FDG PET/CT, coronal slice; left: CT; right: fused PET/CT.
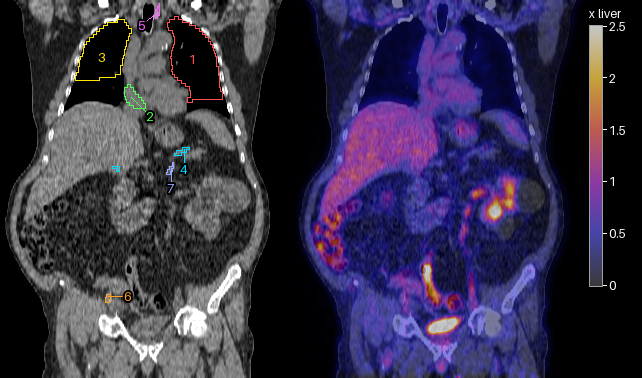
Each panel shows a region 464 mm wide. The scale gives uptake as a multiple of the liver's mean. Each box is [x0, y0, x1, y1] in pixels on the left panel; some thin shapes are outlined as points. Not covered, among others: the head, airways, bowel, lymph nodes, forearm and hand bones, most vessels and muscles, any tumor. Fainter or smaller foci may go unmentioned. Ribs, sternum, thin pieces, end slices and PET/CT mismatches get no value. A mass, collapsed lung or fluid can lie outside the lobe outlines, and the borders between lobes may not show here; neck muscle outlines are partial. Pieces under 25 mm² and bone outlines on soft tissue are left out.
The plane lies in the middle of the trunk.
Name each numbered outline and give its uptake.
1: left upper lobe, mean uptake 0.3 times the liver's
2: right atrium, mean uptake 0.8 times the liver's
3: right upper lobe, mean uptake 0.2 times the liver's
4: portal and splenic vein
5: left thyroid lobe
6: right iliac artery
7: left adrenal gland
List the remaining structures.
Urinary bladder: [131, 316, 168, 336]; peak over 2.5 x liver, where the scale ends
Left kidney: [184, 175, 222, 227]; mean uptake 1.4 times the liver's
Liver: [23, 100, 143, 221]; here 1.0 times the whole liver's mean
Left lower lobe: [187, 97, 228, 118]
Right lower lobe: [100, 97, 118, 105] and [65, 103, 71, 108]
Right middle lobe: [67, 75, 123, 102]; mean uptake 0.3 times the liver's
Pancreas: [114, 178, 134, 202] and [185, 147, 205, 158]; mean uptake 0.6 times the liver's
Spleen: [186, 112, 235, 149]; mean uptake 0.6 times the liver's
Stomach: [154, 122, 183, 146]; mean uptake 0.7 times the liver's
Right thyroid lobe: [136, 0, 141, 15]
Myocardium: [157, 87, 186, 118]
Left atrium: [140, 81, 170, 105]; mean uptake 0.8 times the liver's
Left ventricle: [158, 91, 178, 108]; mean uptake 0.8 times the liver's
Aorta: [142, 31, 172, 55]; mean uptake 0.7 times the liver's
Left iliac artery: [176, 291, 182, 302]
Left external iliac vein: [174, 297, 182, 311]
Right external iliac vein: [109, 300, 115, 311]
Inferior vena cava: [123, 103, 142, 127] and [123, 159, 132, 165]; mean uptake 0.8 times the liver's
Pulmonary artery: [141, 56, 164, 74]; mean uptake 0.7 times the liver's
Left iliopsoas: [187, 269, 226, 308] and [204, 325, 221, 352]; mean uptake 0.3 times the liver's
Right iliopsoas: [67, 287, 104, 346]; mean uptake 0.5 times the liver's
Left hip bone around the acetabulum: [174, 306, 203, 333]; mean uptake 0.4 times the liver's
Left ilium: outline 232,266 238,266 239,277 222,294 216,311 207,311 209,300 213,294 220,290; mean uptake 0.5 times the liver's
Left pubic body: [149, 344, 162, 361]
Right acetabulum and pubic bone: outline 100,316 107,316 108,319 114,319 117,316 126,333 132,337 132,340 146,347 143,358 122,333 118,333 117,336 103,333 100,330; mean uptake 0.5 times the liver's
Left clavicle: [192, 0, 200, 8]
Right clavicle: [99, 0, 107, 8]
Left femur: [190, 322, 206, 336]
Right ribs: [105, 16, 117, 24] and [92, 28, 96, 33] and [79, 41, 83, 49] and [75, 56, 78, 65] and [70, 72, 74, 80] and [66, 87, 69, 96] and [58, 103, 63, 115] and [49, 128, 52, 140]
Left ribs: [182, 16, 191, 24] and [202, 28, 208, 36] and [214, 44, 217, 49] and [217, 56, 221, 65] and [220, 72, 223, 80] and [223, 87, 227, 96] and [228, 103, 231, 111] and [236, 125, 239, 133] and [241, 153, 244, 161]
On PET there is increased uptake at [195, 203, 206, 218], [212, 200, 216, 205] and [215, 187, 217, 193], in or next to the left kidney (highest among them: peak over 2.5 x liver, where the scale ends).
There is increased uptake outside the named organs at [129, 266, 137, 283] and [24, 244, 27, 246] (brightest of these: peak over 2.5 x liver, where the scale ends).